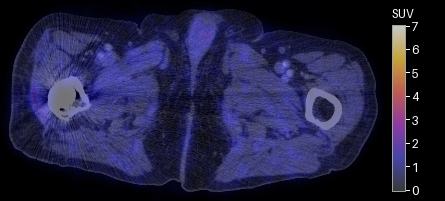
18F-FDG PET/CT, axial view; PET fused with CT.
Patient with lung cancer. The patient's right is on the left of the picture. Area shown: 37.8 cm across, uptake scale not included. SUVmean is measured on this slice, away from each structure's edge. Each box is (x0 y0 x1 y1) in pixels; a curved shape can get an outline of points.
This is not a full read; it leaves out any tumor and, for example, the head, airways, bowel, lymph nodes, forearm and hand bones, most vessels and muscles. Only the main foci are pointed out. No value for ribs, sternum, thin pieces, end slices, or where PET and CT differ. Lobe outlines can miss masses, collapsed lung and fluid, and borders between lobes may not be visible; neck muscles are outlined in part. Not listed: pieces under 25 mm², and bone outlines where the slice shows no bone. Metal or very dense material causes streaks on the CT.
Upper thighs.
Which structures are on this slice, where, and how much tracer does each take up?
Structures:
Left gluteus maximus: (218 136 325 180); SUVmean 0.9
Right gluteus maximus: (53 130 146 172); SUVmean 0.9
Left femur: (305 88 341 130); SUVmean 0.6
Right femur: (48 76 91 120); SUVmean 0.3